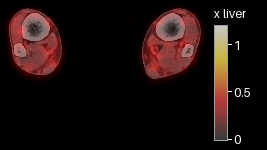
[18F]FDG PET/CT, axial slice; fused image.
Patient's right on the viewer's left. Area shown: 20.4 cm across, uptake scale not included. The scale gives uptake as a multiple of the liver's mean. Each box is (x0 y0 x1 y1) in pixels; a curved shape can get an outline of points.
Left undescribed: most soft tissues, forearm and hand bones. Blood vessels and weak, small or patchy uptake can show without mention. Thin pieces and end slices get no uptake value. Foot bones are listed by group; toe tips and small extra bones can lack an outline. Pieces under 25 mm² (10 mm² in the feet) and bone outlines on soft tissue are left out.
Lower legs.
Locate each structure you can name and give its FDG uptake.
On this slice:
- Left fibula: (182 44 194 57)
- Right fibula: (15 43 25 57)
- Left tibia: (156 13 184 42); mean uptake 0.1 times the liver's
- Right tibia: (21 13 49 42); mean uptake 0.1 times the liver's